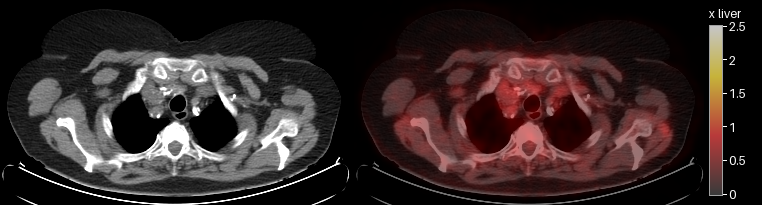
PET/CT with FDG, transverse slice; CT on the left, PET fused with CT on the right.
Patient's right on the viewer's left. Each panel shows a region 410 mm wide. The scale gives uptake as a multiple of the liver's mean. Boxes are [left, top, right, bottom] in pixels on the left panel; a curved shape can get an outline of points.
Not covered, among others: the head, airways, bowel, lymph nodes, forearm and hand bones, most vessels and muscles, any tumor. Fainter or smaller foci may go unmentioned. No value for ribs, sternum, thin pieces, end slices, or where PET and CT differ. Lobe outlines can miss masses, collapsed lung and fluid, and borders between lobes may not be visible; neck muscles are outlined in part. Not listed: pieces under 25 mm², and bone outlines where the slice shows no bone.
Level of the thoracic inlet.
[{"structure": "left upper lobe", "location": "[191, 99, 236, 151]", "uptake": "mean uptake 0.2 times the liver's"}, {"structure": "right upper lobe", "location": "[112, 94, 168, 152]", "uptake": "mean uptake 0.2 times the liver's"}, {"structure": "left deep back muscles", "location": "[178, 156, 199, 171]", "uptake": "mean uptake 0.3 times the liver's"}, {"structure": "right deep back muscles", "location": "[145, 156, 169, 172]", "uptake": "mean uptake 0.4 times the liver's"}, {"structure": "left clavicle", "location": "[192, 67, 207, 81]"}, {"structure": "right clavicle", "location": "[152, 64, 166, 78]"}, {"structure": "left humerus", "location": "[284, 116, 298, 126]"}, {"structure": "left scapula", "location": "[261, 120, 297, 168]", "uptake": "mean uptake 0.4 times the liver's"}, {"structure": "right scapula", "location": "outline 61,117 73,119 77,138 89,153 109,153 120,162 97,162 90,171 87,170 86,158 74,142 71,132 65,126 57,124"}, {"structure": "sternum", "location": "[159, 58, 198, 70]"}, {"structure": "vertebrae (parts of two levels)", "location": "[163, 122, 187, 141] and [149, 139, 171, 159] and [179, 141, 200, 159]"}, {"structure": "right ribs", "location": "[121, 72, 145, 100] and [104, 118, 112, 137] and outline 159,135 159,145 147,158 142,157 128,161 120,156 121,154 146,152 155,143"}, {"structure": "left ribs", "location": "[219, 90, 235, 115] and [233, 131, 245, 146] and [190, 138, 222, 159]"}]